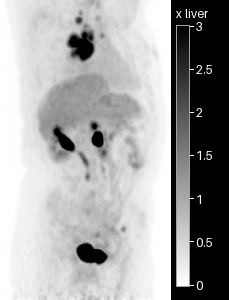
MIP of an FDG PET scan, seen from 60° right of the front (right anterior oblique), shoulders to thighs, in inverted gray scale.
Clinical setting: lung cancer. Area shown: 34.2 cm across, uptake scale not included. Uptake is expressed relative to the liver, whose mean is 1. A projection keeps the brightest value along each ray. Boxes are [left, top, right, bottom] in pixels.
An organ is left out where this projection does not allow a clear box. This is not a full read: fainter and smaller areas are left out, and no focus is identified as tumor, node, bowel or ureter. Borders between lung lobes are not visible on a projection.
Heart [75, 54, 142, 95]: peak uptake 1.1 times the liver's mean. Liver [36, 69, 144, 148]: projected value about 1.1 x the liver's mean. Left kidney [83, 117, 112, 165]: peak above 3 times the liver's mean, the top of the scale. Right kidney, [44, 122, 77, 165], peak above 3 times the liver's mean, the top of the scale. Urinary bladder, [74, 242, 109, 265], peak above 3 times the liver's mean, the top of the scale.
Increased uptake in the chest, right of the midline covers [66, 24, 96, 63] (peak above 3 times the liver's mean, the top of the scale). Focal uptake in the lower neck or upper chest, right of the midline, at [74, 17, 84, 25]: peak uptake 2.5 times the liver's mean.